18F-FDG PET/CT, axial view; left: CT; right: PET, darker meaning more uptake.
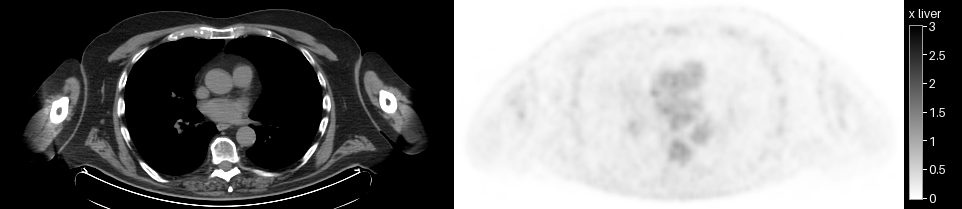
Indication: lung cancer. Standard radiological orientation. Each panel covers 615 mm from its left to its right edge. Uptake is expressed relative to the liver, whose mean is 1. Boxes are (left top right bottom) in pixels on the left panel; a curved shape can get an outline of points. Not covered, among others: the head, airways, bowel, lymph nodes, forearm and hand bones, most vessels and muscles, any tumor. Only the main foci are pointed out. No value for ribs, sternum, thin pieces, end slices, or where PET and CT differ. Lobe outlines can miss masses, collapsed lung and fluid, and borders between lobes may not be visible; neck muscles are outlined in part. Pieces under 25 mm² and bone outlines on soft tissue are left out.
The slice passes through the chest.
[{"structure": "left lower lobe", "location": "(246 94 321 168)", "uptake": "mean uptake 0.2 times the liver's"}, {"structure": "right lower lobe", "location": "(128 109 217 175)", "uptake": "mean uptake 0.2 times the liver's"}, {"structure": "right middle lobe", "location": "(125 52 196 123)", "uptake": "mean uptake 0.2 times the liver's"}, {"structure": "left upper lobe", "location": "(225 36 320 112)", "uptake": "mean uptake 0.1 times the liver's"}, {"structure": "right upper lobe", "location": "(150 39 223 69)", "uptake": "mean uptake 0.2 times the liver's"}, {"structure": "left atrium", "location": "(205 99 245 121)", "uptake": "mean uptake 0.8 times the liver's"}, {"structure": "aorta", "location": "(205 69 232 93) and (236 126 255 146)", "uptake": "mean uptake 0.8 times the liver's"}, {"structure": "pulmonary artery", "location": "(232 66 251 86)", "uptake": "mean uptake 0.7 times the liver's"}, {"structure": "left deep back muscles", "location": "(233 176 264 188)", "uptake": "mean uptake 0.3 times the liver's"}, {"structure": "right deep back muscles", "location": "(190 178 224 191)", "uptake": "mean uptake 0.3 times the liver's"}, {"structure": "left humerus", "location": "(380 90 396 112)", "uptake": "mean uptake 0.3 times the liver's"}, {"structure": "right humerus", "location": "(51 98 68 122)", "uptake": "mean uptake 0.3 times the liver's"}, {"structure": "sternum", "location": "(209 28 234 38)"}, {"structure": "vertebra", "location": "(211 138 237 164) and (210 169 239 180)", "uptake": "mean uptake 0.9 times the liver's"}, {"structure": "right ribs", "location": "(163 36 171 42) and (132 49 146 62) and (119 73 126 89) and (118 99 124 115) and (121 127 129 146) and (140 162 166 181)"}, {"structure": "left ribs", "location": "(267 32 285 41) and (302 49 313 64) and (318 73 325 86) and (323 96 329 110) and (319 118 327 134) and (298 144 316 167) and (256 170 271 175)"}]